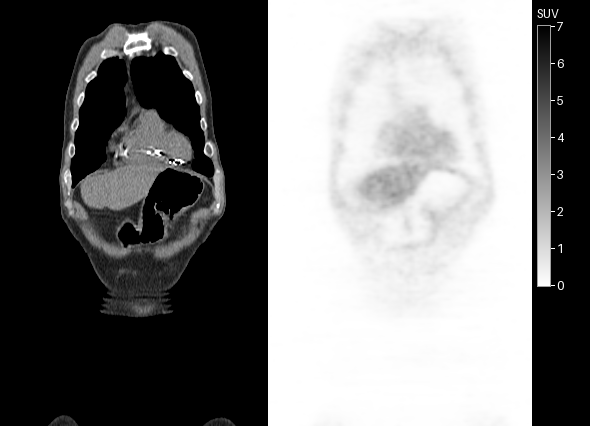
FDG PET/CT, coronal slice; left: CT; right: PET, darker meaning more uptake.
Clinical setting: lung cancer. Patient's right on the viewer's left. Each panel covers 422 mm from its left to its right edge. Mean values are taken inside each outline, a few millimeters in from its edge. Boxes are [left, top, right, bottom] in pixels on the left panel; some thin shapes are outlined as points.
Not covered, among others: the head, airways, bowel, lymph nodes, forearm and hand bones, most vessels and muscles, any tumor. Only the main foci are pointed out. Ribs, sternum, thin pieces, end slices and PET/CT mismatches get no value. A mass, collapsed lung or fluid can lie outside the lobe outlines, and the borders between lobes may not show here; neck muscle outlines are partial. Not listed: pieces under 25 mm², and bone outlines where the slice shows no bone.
The plane lies in the front part of the trunk.
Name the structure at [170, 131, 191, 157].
Myocardium.
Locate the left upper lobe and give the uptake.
Outline 158,54 170,56 179,69 179,74 188,81 192,88 193,102 198,107 198,128 202,135 201,151 202,155 212,163 212,174 207,170 194,170 192,163 196,158 194,157 191,139 181,130 174,127 172,123 160,117 155,106 142,106 135,95 135,86 131,76 134,60 139,58 147,62; SUVmean 0.3.
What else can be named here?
Right ventricle: [121, 111, 179, 160]; SUVmean 1.7
Sternum: [124, 32, 150, 53]
Right upper lobe: [79, 58, 126, 117]; SUVmean 0.3
Left ribs: [165, 47, 175, 55] and [182, 71, 191, 80] and [194, 92, 200, 104] and [199, 118, 205, 128] and [203, 143, 212, 155]
Left lower lobe: [199, 171, 210, 175]
Right ribs: [102, 53, 104, 57] and [86, 71, 96, 82] and [77, 94, 83, 104] and [72, 120, 78, 128] and [69, 145, 75, 155] and [64, 171, 70, 181]
Right middle lobe: [72, 116, 122, 174]; SUVmean 0.2
Right lower lobe: [71, 169, 84, 185]
Liver: [80, 163, 165, 209]; SUVmean 2.0
Stomach: [117, 167, 203, 243]; SUVmean 0.4